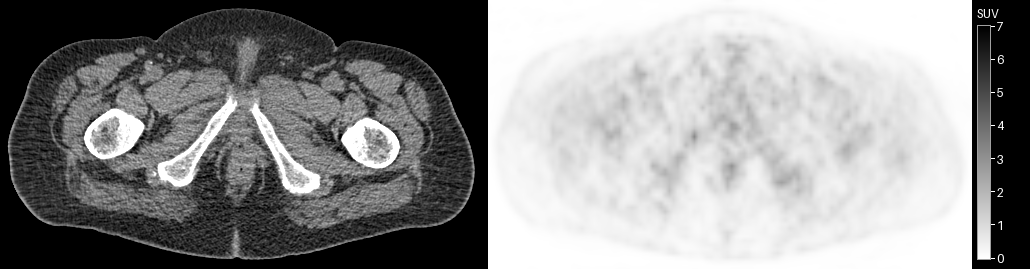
[18F]FDG PET/CT, axial slice; CT on the left, PET in inverted gray scale on the right.
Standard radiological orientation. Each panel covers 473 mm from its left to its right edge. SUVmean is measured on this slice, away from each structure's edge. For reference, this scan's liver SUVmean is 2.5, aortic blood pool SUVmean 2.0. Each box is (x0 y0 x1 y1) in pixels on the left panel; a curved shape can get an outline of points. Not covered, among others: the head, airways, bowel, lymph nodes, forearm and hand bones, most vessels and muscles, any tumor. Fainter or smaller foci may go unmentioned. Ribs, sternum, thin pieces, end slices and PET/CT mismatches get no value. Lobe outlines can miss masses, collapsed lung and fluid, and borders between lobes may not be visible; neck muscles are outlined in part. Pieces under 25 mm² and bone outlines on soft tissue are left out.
The slice passes through the pelvis.
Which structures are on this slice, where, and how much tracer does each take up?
Left gluteus maximus (290 179 411 227): SUVmean 0.7. Right gluteus maximus (73 176 194 219): SUVmean 0.7. The left iliopsoas is at (343 96 365 121), SUVmean 1.2. Right iliopsoas, (118 85 142 110), SUVmean 1.5. The left inferior pubic (ischiopubic) ramus and ischium are at outline 253,99 257,100 260,111 288,155 307,171 319,176 319,185 311,192 293,193 284,187 278,165 250,110, SUVmean 1.7. Right ischium and pubic bone outline 230,96 235,100 234,108 195,163 191,181 185,185 173,185 159,178 159,163 186,151: SUVmean 1.6. Left femur, (341 118 399 168), SUVmean 1.2. Right femur (84 108 144 158): SUVmean 1.3.